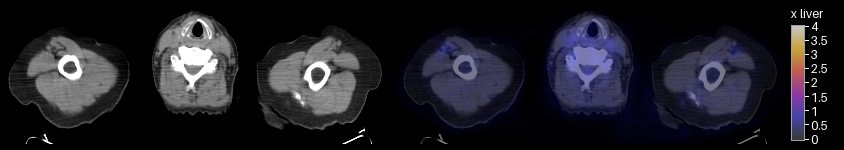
18F-FDG PET/CT, axial view; CT on the left, PET fused with CT on the right.
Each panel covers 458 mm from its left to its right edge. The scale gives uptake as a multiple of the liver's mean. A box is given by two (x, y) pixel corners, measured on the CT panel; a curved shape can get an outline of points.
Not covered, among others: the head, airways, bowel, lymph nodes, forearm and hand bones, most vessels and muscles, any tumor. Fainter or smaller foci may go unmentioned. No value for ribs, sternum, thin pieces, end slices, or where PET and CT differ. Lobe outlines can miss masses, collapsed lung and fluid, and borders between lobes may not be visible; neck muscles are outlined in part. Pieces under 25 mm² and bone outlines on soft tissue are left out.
The slice passes through the middle of the neck.
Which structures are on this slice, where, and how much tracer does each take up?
Anatomy and uptake:
- Left deep back muscles (part): (199, 81)-(210, 95)
- Right deep back muscles (part): (169, 80)-(183, 95)
- Left humerus: (305, 61)-(329, 90); mean uptake 0.3 times the liver's
- Right humerus: (59, 55)-(81, 79); mean uptake 0.3 times the liver's
- Cervical vertebrae (parts of two levels): (179, 47)-(210, 60) and outline (179, 51) (191, 61) (209, 53) (206, 61) (209, 63) (216, 60) (214, 71) (200, 75) (194, 81) (193, 89) (187, 89) (189, 81) (183, 73) (173, 69) (170, 58) (174, 55) (180, 60)